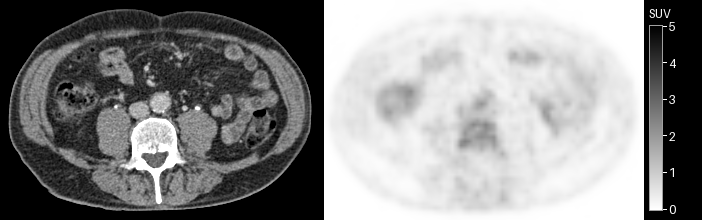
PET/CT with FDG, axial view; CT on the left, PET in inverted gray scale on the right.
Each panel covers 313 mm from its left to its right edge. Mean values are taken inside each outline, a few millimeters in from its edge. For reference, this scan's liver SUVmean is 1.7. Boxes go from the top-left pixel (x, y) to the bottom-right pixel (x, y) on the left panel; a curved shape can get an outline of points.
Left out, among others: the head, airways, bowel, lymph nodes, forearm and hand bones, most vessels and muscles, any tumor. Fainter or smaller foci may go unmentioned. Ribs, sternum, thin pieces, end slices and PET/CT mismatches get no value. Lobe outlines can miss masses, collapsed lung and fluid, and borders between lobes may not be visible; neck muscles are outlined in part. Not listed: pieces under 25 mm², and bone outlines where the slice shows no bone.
The slice passes through the abdomen.
Outlined structures:
- Aorta: (150, 93) to (169, 112); SUVmean 1.5, similar to the liver
- Inferior vena cava: (129, 102) to (148, 118); SUVmean 1.1, below the liver
- Left deep back muscles: (164, 166) to (219, 202); SUVmean 0.6
- Right deep back muscles: (95, 171) to (153, 202); SUVmean 0.7
- Left psoas: (180, 111) to (214, 153); SUVmean 0.5
- Right psoas: (97, 109) to (129, 156); SUVmean 0.7
- Vertebra: outline (147, 119) (163, 119) (171, 123) (176, 134) (176, 152) (183, 160) (160, 171) (159, 202) (154, 176) (146, 168) (123, 165) (132, 158) (134, 129); SUVmean 1.8